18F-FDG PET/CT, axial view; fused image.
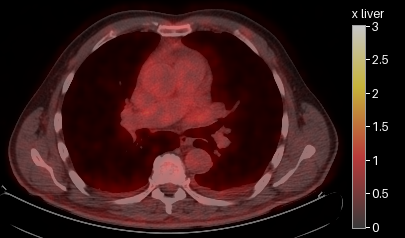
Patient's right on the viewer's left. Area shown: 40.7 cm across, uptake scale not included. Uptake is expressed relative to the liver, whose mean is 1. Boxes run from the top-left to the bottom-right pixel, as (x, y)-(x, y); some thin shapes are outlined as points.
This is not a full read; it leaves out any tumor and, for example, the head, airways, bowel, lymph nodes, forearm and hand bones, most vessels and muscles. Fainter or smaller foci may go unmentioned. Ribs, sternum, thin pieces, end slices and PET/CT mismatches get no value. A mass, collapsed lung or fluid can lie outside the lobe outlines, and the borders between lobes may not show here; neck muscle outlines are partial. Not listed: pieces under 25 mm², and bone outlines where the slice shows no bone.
The slice passes through the chest.
Anatomy and uptake:
Left lower lobe: (193, 140)-(272, 189); mean uptake 0.3 times the liver's
Right lower lobe: (68, 130)-(178, 190); mean uptake 0.3 times the liver's
Right middle lobe: (96, 131)-(114, 136)
Left upper lobe: (183, 32)-(281, 153); mean uptake 0.3 times the liver's
Right upper lobe: (62, 32)-(158, 146); mean uptake 0.2 times the liver's
Aorta: (142, 63)-(173, 91) and (185, 147)-(212, 173); mean uptake 0.8 times the liver's
Pulmonary artery: outline (188, 58) (199, 60) (204, 71) (181, 113) (164, 125) (130, 127) (128, 119) (132, 115) (176, 94) (176, 65) and (218, 133)-(229, 146); mean uptake 0.8 times the liver's
Left deep back muscles: (174, 201)-(207, 216); mean uptake 0.3 times the liver's
Right deep back muscles: (132, 199)-(163, 217); mean uptake 0.4 times the liver's
Left scapula: outline (307, 145) (314, 148) (313, 153) (302, 159) (283, 182) (274, 185) (297, 164)
Right scapula: outline (33, 149) (37, 151) (43, 161) (51, 168) (54, 178) (64, 189) (55, 183) (50, 172) (45, 167) (35, 163) (31, 155)
Sternum: (158, 24)-(190, 36)
Vertebrae (parts of three levels): (153, 155)-(184, 184) and (176, 189)-(183, 194) and (153, 190)-(161, 194) and (152, 194)-(184, 204) and (166, 205)-(170, 212)
Right ribs: (93, 33)-(113, 50) and (62, 73)-(72, 93) and (55, 113)-(61, 131) and (58, 143)-(67, 160) and (70, 172)-(86, 194) and outline (151, 178) (154, 187) (142, 199) (125, 203) (116, 202) (118, 200) (134, 197) (143, 192) (149, 186)
Left ribs: (239, 35)-(257, 53) and (274, 72)-(283, 94) and (282, 115)-(287, 136) and (272, 148)-(283, 166) and (251, 174)-(269, 197) and outline (187, 179) (189, 187) (199, 195) (229, 203) (218, 205) (198, 201) (185, 190) (184, 183)